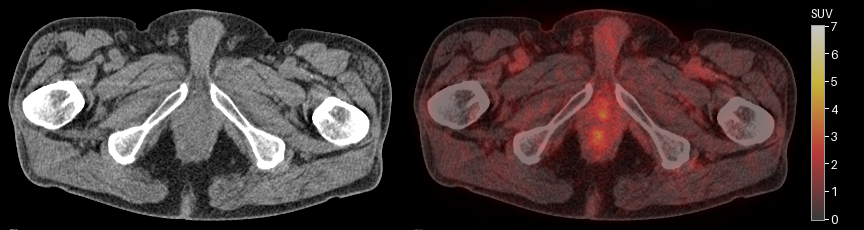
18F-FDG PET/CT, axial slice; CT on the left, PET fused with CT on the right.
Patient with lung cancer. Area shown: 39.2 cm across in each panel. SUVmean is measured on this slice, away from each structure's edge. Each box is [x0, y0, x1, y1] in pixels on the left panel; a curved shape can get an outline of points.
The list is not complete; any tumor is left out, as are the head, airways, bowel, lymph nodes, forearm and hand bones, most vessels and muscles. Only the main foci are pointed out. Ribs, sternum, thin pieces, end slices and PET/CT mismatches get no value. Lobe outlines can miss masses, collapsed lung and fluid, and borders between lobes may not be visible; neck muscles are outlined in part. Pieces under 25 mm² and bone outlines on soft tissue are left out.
Pelvis.
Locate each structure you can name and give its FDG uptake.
The left gluteus maximus is at [212, 152, 369, 208], SUVmean 0.6. Right gluteus maximus [24, 131, 165, 200]: SUVmean 0.6. Left iliopsoas: [312, 86, 326, 99]. Right iliopsoas [73, 66, 94, 85]: SUVmean 0.9. Left inferior pubic (ischiopubic) ramus and ischium outline 211,83 232,100 253,128 282,140 284,155 278,164 270,168 257,165 247,137 211,99: SUVmean 0.6. Right inferior pubic (ischiopubic) ramus and ischium outline 184,83 187,90 183,101 149,129 132,161 126,164 116,161 108,151 111,134 140,126: SUVmean 0.7. Left femur, [312, 97, 369, 145], SUVmean 0.5. The right femur is at [22, 81, 83, 129], SUVmean 0.4.